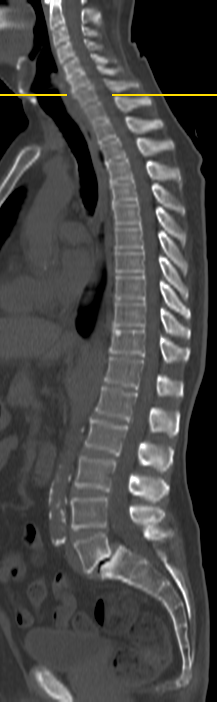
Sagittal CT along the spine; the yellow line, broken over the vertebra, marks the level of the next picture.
Level: C7.
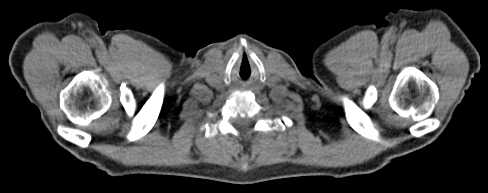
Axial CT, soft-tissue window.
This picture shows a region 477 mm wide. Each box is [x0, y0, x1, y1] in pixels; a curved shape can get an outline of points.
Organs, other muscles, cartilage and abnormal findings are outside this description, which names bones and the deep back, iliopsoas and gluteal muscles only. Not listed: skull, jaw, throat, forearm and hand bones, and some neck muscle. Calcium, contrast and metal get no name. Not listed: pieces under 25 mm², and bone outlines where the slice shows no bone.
Anatomy:
C7 vertebra: [219, 92, 261, 134] and [254, 124, 264, 129]
Part of T1: [257, 118, 284, 131] and [205, 124, 216, 135]
Left 1st rib: [283, 118, 292, 125]
Left clavicle: [345, 100, 384, 141]
Right clavicle: [122, 86, 162, 141]
Left humerus: [389, 66, 438, 121]
Right humerus: [60, 70, 111, 126]
Left scapula: [410, 117, 438, 135] and [364, 87, 376, 107]
Right scapula: [58, 126, 90, 146] and [121, 85, 134, 121]
Left deep back muscles (part): [253, 133, 286, 162]
Right deep back muscles (part): [207, 135, 238, 160]